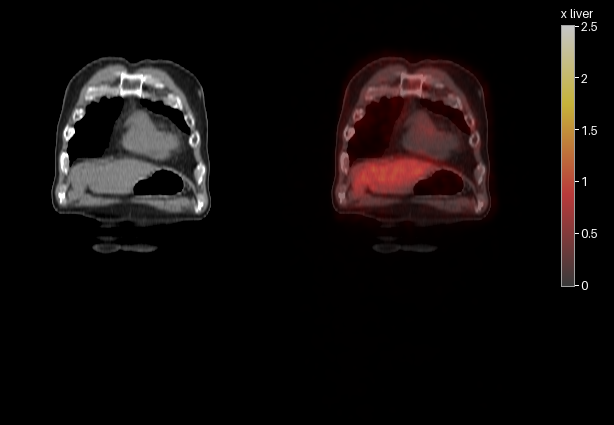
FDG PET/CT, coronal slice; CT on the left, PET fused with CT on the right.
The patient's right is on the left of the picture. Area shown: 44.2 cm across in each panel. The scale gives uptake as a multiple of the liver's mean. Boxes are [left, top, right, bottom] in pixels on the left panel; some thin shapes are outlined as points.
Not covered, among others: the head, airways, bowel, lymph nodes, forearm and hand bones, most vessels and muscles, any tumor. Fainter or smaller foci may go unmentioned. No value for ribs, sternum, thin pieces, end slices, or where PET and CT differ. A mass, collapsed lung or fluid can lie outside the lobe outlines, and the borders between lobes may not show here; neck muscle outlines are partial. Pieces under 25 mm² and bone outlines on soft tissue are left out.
The plane lies in the front part of the trunk.
Liver, [72, 159, 156, 199], here 0.8 times the whole liver's mean. Right middle lobe [68, 103, 120, 161]: mean uptake 0.2 times the liver's. Left upper lobe: outline 147,103 161,103 162,106 177,109 178,112 181,112 182,121 189,130 182,130 169,115 165,115 164,111 155,111. The right upper lobe is at [102, 100, 121, 105]. The stomach is at [132, 169, 184, 196], mean uptake 0.2 times the liver's. The right ventricle is at [124, 112, 172, 158], mean uptake 0.3 times the liver's. Sternum: [119, 72, 143, 96]. The right ribs are at [73, 112, 79, 118] and [64, 128, 72, 140]. Left ribs: [178, 100, 182, 108] and [185, 116, 193, 127] and [190, 134, 198, 146] and [199, 169, 203, 171].